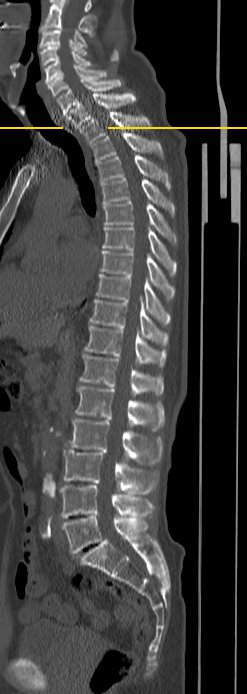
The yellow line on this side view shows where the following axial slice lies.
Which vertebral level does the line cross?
The line crosses the T2 vertebral body.
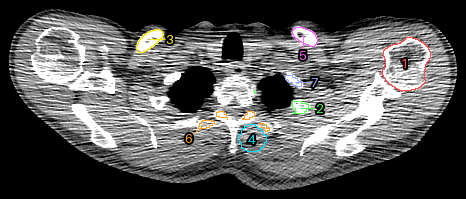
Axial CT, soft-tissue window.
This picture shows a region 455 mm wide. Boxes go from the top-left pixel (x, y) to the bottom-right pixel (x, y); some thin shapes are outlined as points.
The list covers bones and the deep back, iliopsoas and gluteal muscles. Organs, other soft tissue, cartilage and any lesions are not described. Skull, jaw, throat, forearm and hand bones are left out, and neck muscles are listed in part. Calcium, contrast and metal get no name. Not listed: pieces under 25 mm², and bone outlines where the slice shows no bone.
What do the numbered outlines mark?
1: left humerus
2: left rib 2
3: right clavicle
4: left paraspinal muscles
5: left clavicle
6: T3
7: left rib 1
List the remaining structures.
Part of T1: (227, 75) to (247, 80)
T2: (218, 83) to (251, 105) and (215, 114) to (252, 151)
Right rib 1: (164, 72) to (180, 83)
Right rib 2: (152, 97) to (167, 110)
Right rib 3: (174, 118) to (199, 126)
Right humerus: (31, 27) to (85, 83)
Left scapula: outline (377, 72) (400, 94) (385, 98) (382, 117) (358, 135) (362, 148) (346, 155) (336, 153) (333, 143) (336, 138) (352, 132) (360, 124) (357, 118) (350, 122) (343, 119) (336, 124) (341, 125) (329, 126) (333, 128) (329, 130) (331, 137) (328, 140) (310, 144) (301, 153) (304, 141) (312, 133) (337, 122) (326, 120) (341, 120) (358, 107) (359, 94) (373, 81)
Right scapula: (68, 66) to (114, 93) and outline (78, 103) (86, 105) (92, 118) (112, 137) (114, 147) (102, 146) (92, 140) (87, 126) (72, 112) (71, 106) and (98, 46) to (106, 54) and (151, 134) to (155, 145)
Right paraspinal muscles: (196, 124) to (227, 150)